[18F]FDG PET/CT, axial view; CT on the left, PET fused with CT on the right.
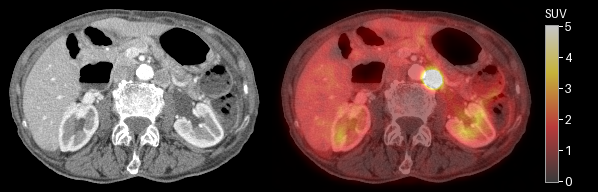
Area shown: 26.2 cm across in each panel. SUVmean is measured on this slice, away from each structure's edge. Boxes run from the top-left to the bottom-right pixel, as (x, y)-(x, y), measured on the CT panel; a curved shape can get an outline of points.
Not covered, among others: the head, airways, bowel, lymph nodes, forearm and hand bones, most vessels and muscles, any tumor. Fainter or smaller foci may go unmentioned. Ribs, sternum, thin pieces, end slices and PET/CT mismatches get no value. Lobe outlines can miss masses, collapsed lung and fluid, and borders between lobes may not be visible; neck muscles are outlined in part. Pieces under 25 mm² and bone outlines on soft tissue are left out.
Abdomen.
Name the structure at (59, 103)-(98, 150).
Right kidney, SUVmean 2.3.
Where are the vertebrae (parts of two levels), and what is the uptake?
At (111, 80)-(162, 145) and (119, 132)-(130, 144) and (142, 132)-(152, 144) and (127, 154)-(139, 173); SUVmean 1.0.
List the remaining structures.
Inferior vena cava: (111, 68)-(132, 81)
Right psoas: (99, 96)-(110, 125)
Pancreas: (97, 39)-(166, 65) and (185, 77)-(189, 85); SUVmean 1.6
Right deep back muscles: (70, 145)-(126, 176); SUVmean 0.6
Left psoas: (165, 94)-(173, 125)
Stomach: (157, 26)-(213, 71); SUVmean 0.4
Left kidney: (174, 103)-(223, 147); SUVmean 2.5
Aorta: (136, 63)-(153, 79)
Left deep back muscles: (143, 142)-(198, 173); SUVmean 0.6
Liver: (23, 36)-(79, 150) and (97, 19)-(167, 36); SUVmean 1.8
There is increased uptake at (150, 69)-(170, 88) (peak above SUV 5, the top of the scale).